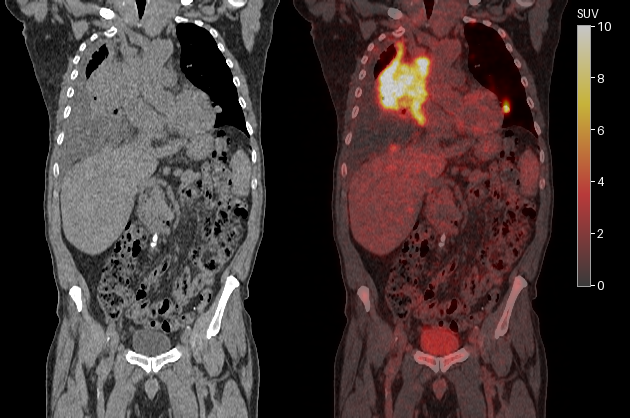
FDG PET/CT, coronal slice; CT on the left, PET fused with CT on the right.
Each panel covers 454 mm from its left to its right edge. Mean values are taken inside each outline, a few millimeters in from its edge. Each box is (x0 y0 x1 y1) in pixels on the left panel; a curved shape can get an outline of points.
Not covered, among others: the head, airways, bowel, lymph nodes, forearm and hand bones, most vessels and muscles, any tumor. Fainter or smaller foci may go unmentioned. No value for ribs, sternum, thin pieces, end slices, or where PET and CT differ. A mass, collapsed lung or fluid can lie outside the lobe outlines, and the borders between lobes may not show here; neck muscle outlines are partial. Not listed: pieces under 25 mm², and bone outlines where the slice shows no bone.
The plane lies in the middle of the trunk.
Outlined structures:
Urinary bladder: (132 330 170 355); peak SUV 3.9 in this picture
Liver: (60 139 185 254); SUVmean about 1.9
Left lower lobe: (215 103 248 136); SUVmean about 0.4
Left upper lobe: (176 24 237 111); SUVmean about 0.6
Pancreas: (144 184 168 216) and (179 169 198 185); SUVmean about 1.6
Spleen: (230 150 249 194); SUVmean about 1.8
Stomach: (186 135 213 160); SUVmean about 1.7
Left thyroid lobe: (140 4 153 27); SUVmean about 1.4
Right thyroid lobe: (126 0 137 25); SUVmean about 1.7
Myocardium: outline 186,88 201,90 208,97 215,114 215,121 211,128 195,136 177,134 169,126 170,122 172,126 180,129 199,129 208,121 208,112 199,96 188,95 176,98 176,94; SUVmean about 1.9
Right atrium: (127 99 164 136); SUVmean about 1.6
Left ventricle: (165 96 207 128); SUVmean about 1.8
Aorta: (138 41 171 110) and (152 236 154 246); SUVmean about 1.7
Left external iliac or femoral artery: (185 326 190 335)
Right external iliac or femoral artery: (106 322 114 340)
Right femoral artery: (98 358 105 370)
Left external iliac or femoral vein: (181 332 187 344)
Right external iliac or femoral vein: (106 334 118 366); SUVmean about 1.2
Inferior vena cava: (134 133 150 145)
Portal and splenic vein: (141 178 156 186) and (172 169 179 175)
Pulmonary artery: (159 69 175 85); SUVmean about 1.3
Left gluteus medius: (229 298 241 340); SUVmean about 0.7
Left gluteus minimus: (222 298 234 346); SUVmean about 0.6
Left iliopsoas: (191 289 222 374); SUVmean about 0.7
Right iliopsoas: (80 311 106 366); SUVmean about 0.7
Left ilium: outline 229,276 236,279 237,286 229,292 221,313 217,333 207,336 207,330 215,316 216,309 221,303 222,292; SUVmean about 1.6
Left pubic bone: (152 349 178 372); SUVmean about 2.3
Right pubic bone: (127 351 150 372); SUVmean about 2.3
Right ilium: (69 285 81 310); SUVmean about 1.7
Left clavicle: (182 0 191 5)
Right clavicle: (100 7 113 18); SUVmean about 0.5
Left humerus: (228 0 245 6)
Right ribs: (105 26 116 36) and (91 34 97 40) and (80 43 84 50) and (73 56 79 63) and (71 71 77 80) and (68 88 72 96) and (63 107 69 117) and (57 133 62 143) and (54 163 57 175)
Left ribs: (176 17 187 21) and (195 21 201 25) and (209 30 215 36) and (218 43 223 51) and (226 60 232 66) and (233 77 238 87) and (238 97 245 108) and (246 124 251 134) and (252 150 255 162) and (251 180 256 186)
Increased uptake in the chest, right of the midline, next to the aorta and the right atrium covers (87 37 142 125) (peak over SUV 10, where the scale ends). A focus of increased uptake lies in the left lung field, in or next to the left upper lobe, at (213 97 221 113); peak SUV 9.2 in this picture. There is a focus of increased uptake in the chest, right of the midline, next to a right rib (peak SUV 2.7 in this picture), at (101 37 104 38).